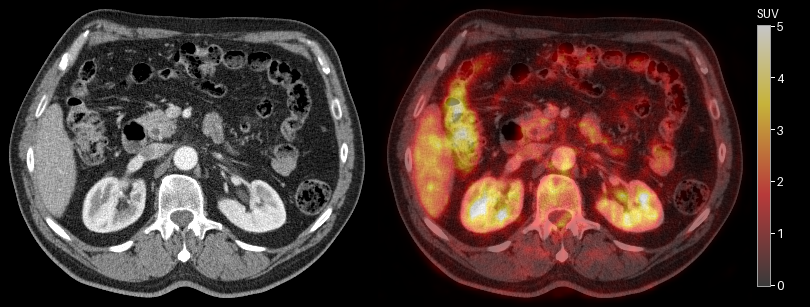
[18F]FDG PET/CT, transverse slice; left: CT; right: fused PET/CT.
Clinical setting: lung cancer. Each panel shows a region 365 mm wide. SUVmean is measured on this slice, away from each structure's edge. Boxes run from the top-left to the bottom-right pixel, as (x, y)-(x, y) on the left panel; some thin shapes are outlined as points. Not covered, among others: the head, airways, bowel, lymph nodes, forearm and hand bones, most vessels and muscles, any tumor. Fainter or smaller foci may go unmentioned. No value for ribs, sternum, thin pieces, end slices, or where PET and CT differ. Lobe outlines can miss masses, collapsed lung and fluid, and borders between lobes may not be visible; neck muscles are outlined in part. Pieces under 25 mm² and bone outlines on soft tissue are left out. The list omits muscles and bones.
Abdominal level.
| Structure | Location | Uptake |
|---|---|---|
| left kidney | (218, 179)-(285, 232) | mean SUV 3.2 |
| right kidney | (82, 176)-(145, 232) | mean SUV 3.5 |
| liver | (35, 104)-(75, 215) | mean SUV 2.6 |
| pancreas | (138, 110)-(175, 138) | mean SUV 1.8 |
| aorta | (173, 147)-(197, 169) | mean SUV 2.5 |
| IVC | (142, 144)-(165, 158) | mean SUV 2.0 |
Increased uptake in or close to the left kidney lies at (261, 193)-(269, 207); peak above the display maximum of SUV 5. On PET there is increased uptake at (92, 194)-(110, 218) and (119, 210)-(128, 220), in or next to the right kidney (brightest of these: peak above the display maximum of SUV 5).
There is also increased uptake at (72, 101)-(82, 119) (SUV up to 4.9 here).